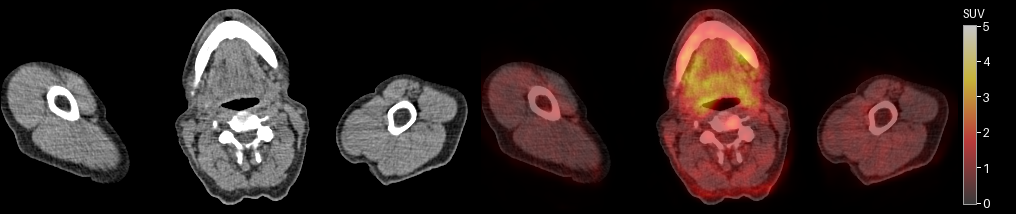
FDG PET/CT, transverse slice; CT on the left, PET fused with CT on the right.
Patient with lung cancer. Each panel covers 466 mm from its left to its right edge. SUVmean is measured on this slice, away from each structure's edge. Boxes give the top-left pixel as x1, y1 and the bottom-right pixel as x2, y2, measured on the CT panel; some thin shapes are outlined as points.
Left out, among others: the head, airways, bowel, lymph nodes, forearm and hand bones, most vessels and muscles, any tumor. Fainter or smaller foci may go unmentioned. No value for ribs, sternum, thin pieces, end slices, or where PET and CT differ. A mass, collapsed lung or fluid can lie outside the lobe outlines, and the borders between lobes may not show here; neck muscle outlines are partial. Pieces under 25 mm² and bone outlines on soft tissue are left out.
Level of the upper cervical spine.
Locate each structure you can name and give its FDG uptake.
Outlined structures:
- Left humerus: x1=388 y1=101 x2=415 y2=135; SUVmean 0.9
- Right humerus: x1=47 y1=86 x2=79 y2=120; SUVmean 0.9
- Cervical vertebrae (parts of two levels): x1=229 y1=115 x2=271 y2=140 and x1=220 y1=131 x2=233 y2=142 and x1=224 y1=137 x2=242 y2=148 and x1=254 y1=138 x2=260 y2=147 and x1=238 y1=152 x2=242 y2=162 and x1=255 y1=152 x2=260 y2=162
Focal uptake at the level of the upper neck, over 4 cm in front of the spine, at x1=253 y1=48 x2=269 y2=64: peak SUV 3.9 in this picture. Increased uptake at the level of the upper neck, right of the midline, in front of the spine covers x1=202 y1=56 x2=273 y2=111 (peak SUV 3.7 in this picture).